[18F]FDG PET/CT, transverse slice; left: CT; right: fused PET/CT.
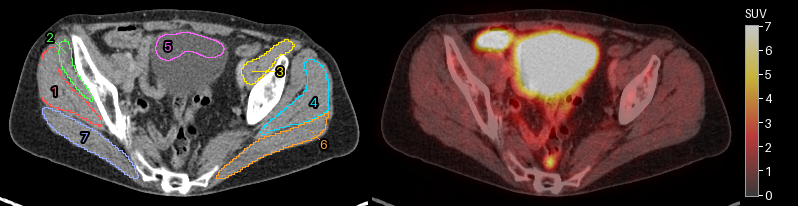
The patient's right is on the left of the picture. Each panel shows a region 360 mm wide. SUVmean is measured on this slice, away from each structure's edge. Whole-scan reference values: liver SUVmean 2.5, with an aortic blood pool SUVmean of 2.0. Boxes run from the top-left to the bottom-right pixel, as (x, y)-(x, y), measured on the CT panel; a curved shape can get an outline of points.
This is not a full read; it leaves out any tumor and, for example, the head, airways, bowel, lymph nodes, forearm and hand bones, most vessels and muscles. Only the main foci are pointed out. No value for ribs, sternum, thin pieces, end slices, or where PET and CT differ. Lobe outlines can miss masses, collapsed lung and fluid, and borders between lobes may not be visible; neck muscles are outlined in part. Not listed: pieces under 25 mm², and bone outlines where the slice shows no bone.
Pelvic level.
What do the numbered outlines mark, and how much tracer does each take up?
1: right gluteus medius, SUVmean about 1.0
2: right gluteus minimus, SUVmean about 0.9
3: left iliopsoas, SUVmean about 1.1
4: left gluteus medius, SUVmean about 1.0
5: urinary bladder, peak over SUV 7, where the scale ends
6: left gluteus maximus, SUVmean about 0.8
7: right gluteus maximus, SUVmean about 0.8
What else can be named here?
Left iliac artery: (236, 59)-(245, 75)
Right iliac artery: (124, 51)-(131, 58)
Left iliac vein: (238, 75)-(243, 86)
Right iliac vein: (129, 59)-(135, 75)
Left gluteus minimus: outline (298, 56) (303, 59) (299, 89) (282, 110) (273, 114) (289, 83) (293, 59); SUVmean about 1.0
Right iliopsoas: outline (78, 31) (83, 31) (102, 53) (125, 58) (126, 69) (120, 80) (115, 83) (107, 80) (99, 72); SUVmean about 1.3
Left ilium: (247, 56)-(288, 123); SUVmean about 1.4
Right ilium: outline (73, 36) (83, 42) (98, 72) (114, 85) (118, 109) (125, 116) (125, 137) (119, 138) (112, 132) (79, 75); SUVmean about 1.4
Sacrum: outline (136, 152) (150, 167) (186, 175) (189, 181) (212, 172) (215, 167) (217, 169) (205, 186) (192, 184) (185, 194) (178, 189) (166, 191) (161, 184) (162, 174) (155, 173) (157, 180) (144, 180) (133, 160); SUVmean about 1.0
Increased uptake in or close to the urinary bladder lies at (110, 29)-(225, 102); peak over SUV 7, where the scale ends.
There is also increased uptake at (103, 31)-(114, 49) and (175, 157)-(181, 166) (brightest of these: peak over SUV 7, where the scale ends).